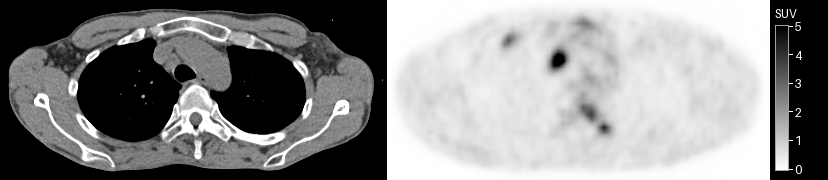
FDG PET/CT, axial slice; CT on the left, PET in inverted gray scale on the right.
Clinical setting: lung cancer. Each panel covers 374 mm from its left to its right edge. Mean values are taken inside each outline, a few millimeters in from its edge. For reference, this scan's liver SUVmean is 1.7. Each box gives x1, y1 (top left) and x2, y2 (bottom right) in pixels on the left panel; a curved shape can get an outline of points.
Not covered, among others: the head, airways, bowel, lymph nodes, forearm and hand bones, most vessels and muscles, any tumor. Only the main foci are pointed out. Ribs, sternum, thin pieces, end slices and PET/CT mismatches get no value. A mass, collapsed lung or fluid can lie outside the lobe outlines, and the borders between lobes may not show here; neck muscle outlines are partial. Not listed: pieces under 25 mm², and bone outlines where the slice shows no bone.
Thoracic level.
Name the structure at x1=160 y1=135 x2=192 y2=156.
Right deep back muscles, SUVmean 0.6.
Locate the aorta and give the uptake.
At x1=180 y1=38 x2=229 y2=88; SUVmean 1.0, below the liver.
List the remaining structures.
Right ribs: x1=118 y1=29 x2=143 y2=45 and x1=86 y1=50 x2=98 y2=62 and x1=69 y1=81 x2=77 y2=96 and x1=162 y1=106 x2=178 y2=135 and x1=76 y1=115 x2=97 y2=137
Vertebrae (parts of two levels): x1=181 y1=86 x2=212 y2=107 and outline 191,109 206,111 210,121 221,126 229,139 224,141 206,127 201,130 199,126 204,117 200,111 194,110 187,119 192,130 182,131 170,141 164,141 165,132 181,119 181,111 and x1=194 y1=140 x2=201 y2=158; SUVmean 1.3
Left scapula: outline 340,100 348,103 346,113 335,115 319,134 294,145 286,153 282,163 277,163 278,157 273,157 266,163 272,156 296,142 316,134 327,123 335,104
Right upper lobe: x1=78 y1=40 x2=180 y2=140; SUVmean 0.5, well below the liver
Right scapula: outline 41,93 48,98 54,121 86,147 106,154 112,164 105,157 85,160 79,145 54,125 45,108 34,103 36,96; SUVmean 0.9
Left upper lobe: x1=210 y1=46 x2=303 y2=133; SUVmean 0.5, well below the liver
Sternum: x1=156 y1=17 x2=225 y2=40
Left deep back muscles: x1=203 y1=137 x2=231 y2=157; SUVmean 0.7
Left ribs: x1=264 y1=44 x2=272 y2=49 and x1=293 y1=61 x2=306 y2=76 and x1=303 y1=100 x2=311 y2=119 and outline 214,104 224,119 243,132 283,136 276,142 258,143 231,135 213,117
Focal uptake in the chest, right of the midline, next to the right upper lobe and the aorta, at x1=163 y1=49 x2=179 y2=69: peak above SUV 5, the top of the scale. Focal uptake in the chest, near the midline, next to the spine, at x1=195 y1=111 x2=203 y2=119: peak SUV 3.4 in this picture. Focal uptake in the chest, near the midline, next to the spine and a left rib, at x1=194 y1=104 x2=208 y2=113: peak SUV 3.3 in this picture. At the edge of a vertebra, degenerative change or muscle can take up FDG; infection, inflammation or a tumor can look the same.